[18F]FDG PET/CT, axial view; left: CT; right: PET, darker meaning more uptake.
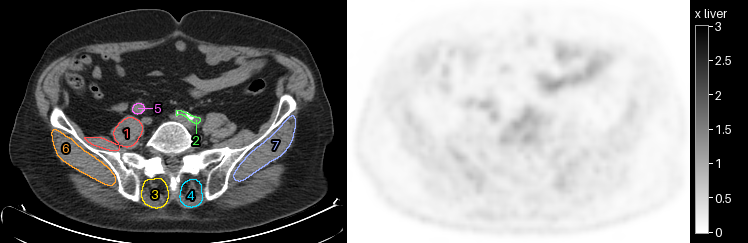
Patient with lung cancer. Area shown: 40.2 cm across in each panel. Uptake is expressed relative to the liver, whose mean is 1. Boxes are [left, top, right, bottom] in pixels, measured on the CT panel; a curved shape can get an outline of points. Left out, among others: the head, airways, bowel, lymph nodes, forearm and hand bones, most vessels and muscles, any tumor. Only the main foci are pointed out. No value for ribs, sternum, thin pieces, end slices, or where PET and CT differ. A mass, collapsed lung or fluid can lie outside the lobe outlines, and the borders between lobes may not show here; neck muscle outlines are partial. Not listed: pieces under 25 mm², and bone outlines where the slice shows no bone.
Pelvis.
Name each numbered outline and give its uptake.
1: right iliopsoas muscle, about 0.3 x liver
2: left iliac artery
3: right paraspinal muscles, about 0.3 x liver
4: left paraspinal muscles, about 0.3 x liver
5: right iliac artery
6: right gluteus medius, about 0.4 x liver
7: left gluteus medius, about 0.3 x liver
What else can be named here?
Left iliac vein: [171, 115, 193, 128]
Right iliac vein: [142, 117, 150, 124]
Left gluteus maximus: [227, 166, 281, 203]; about 0.2 x liver
Right gluteus maximus: [69, 175, 118, 206]; about 0.3 x liver
Left iliopsoas muscle: outline 274,106 275,114 269,125 258,136 241,145 225,145 222,140 210,137 202,129 202,123 209,114 223,115 233,126 227,137 229,139 242,131 258,128 269,117; about 0.3 x liver
Left iliac bone: outline 286,95 294,102 294,109 234,164 224,191 208,199 205,192 208,176 222,161 226,154 225,149 243,148 258,139 274,121 281,98; about 0.5 x liver
Right iliac bone: outline 55,109 61,111 74,130 93,147 119,154 123,166 138,180 137,200 128,198 119,191 117,176 102,157 69,132 52,124 51,118; about 0.5 x liver
Sacrum: [185, 149, 224, 171] and [123, 153, 157, 168]; about 0.4 x liver
Vertebra: [148, 122, 194, 152] and [151, 163, 161, 175] and [184, 165, 194, 173]; about 0.7 x liver